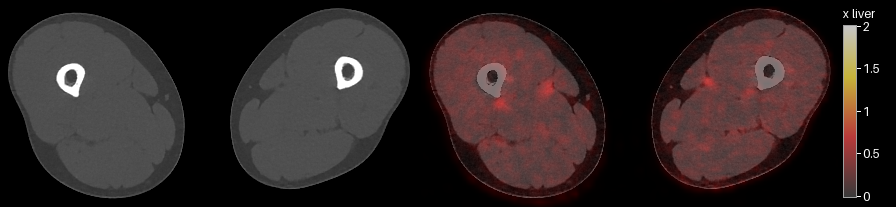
FDG PET/CT, axial slice (bone window); CT on the left, PET fused with CT on the right.
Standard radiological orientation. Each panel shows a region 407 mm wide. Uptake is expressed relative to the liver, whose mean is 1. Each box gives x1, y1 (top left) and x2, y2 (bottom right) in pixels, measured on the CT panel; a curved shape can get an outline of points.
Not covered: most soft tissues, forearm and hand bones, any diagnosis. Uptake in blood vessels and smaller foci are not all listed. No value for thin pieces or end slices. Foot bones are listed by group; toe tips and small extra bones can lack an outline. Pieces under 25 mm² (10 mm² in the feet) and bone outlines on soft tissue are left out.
Thighs.
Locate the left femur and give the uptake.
At x1=334 y1=55 x2=364 y2=89; mean uptake 0.1 times the liver's.
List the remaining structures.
Right femur: x1=56 y1=61 x2=86 y2=97; mean uptake 0.1 times the liver's